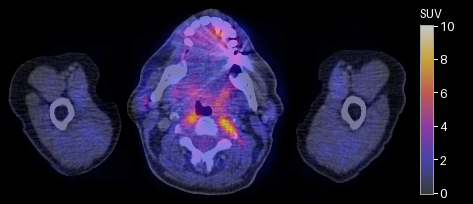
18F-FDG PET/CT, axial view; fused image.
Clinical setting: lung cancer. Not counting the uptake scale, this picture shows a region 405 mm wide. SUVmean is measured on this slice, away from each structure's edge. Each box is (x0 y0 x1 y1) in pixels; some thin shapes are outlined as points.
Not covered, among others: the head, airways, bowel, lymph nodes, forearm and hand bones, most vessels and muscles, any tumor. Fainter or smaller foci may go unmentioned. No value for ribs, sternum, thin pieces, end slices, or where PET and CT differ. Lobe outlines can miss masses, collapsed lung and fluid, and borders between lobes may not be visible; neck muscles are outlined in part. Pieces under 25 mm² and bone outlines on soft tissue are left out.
Level of the upper cervical spine.
| Structure | Location | Uptake |
|---|---|---|
| left humerus | (342 96 365 129) | SUVmean 0.7 |
| right humerus | (50 98 73 129) | SUVmean 0.8 |
| cervical vertebra | (197 117 216 134) and (175 126 180 133) and outline 183,138 188,138 200,152 210,151 221,140 230,141 230,146 218,150 213,155 213,163 210,171 207,171 205,160 192,162 192,152 180,142 | - |
An area of increased uptake lies at the level of the upper neck, near the midline, next to the spine, covering (172 80 246 146); peak SUV 8.6 in this picture. An area of increased uptake lies at the level of the upper neck, over 4 cm in front of the spine, near the midline, covering (181 23 242 65); peak SUV 5.9 in this picture. Focal uptake at the level of the upper neck, far right of the midline, at (142 98 149 107): peak SUV 3.4 in this picture.